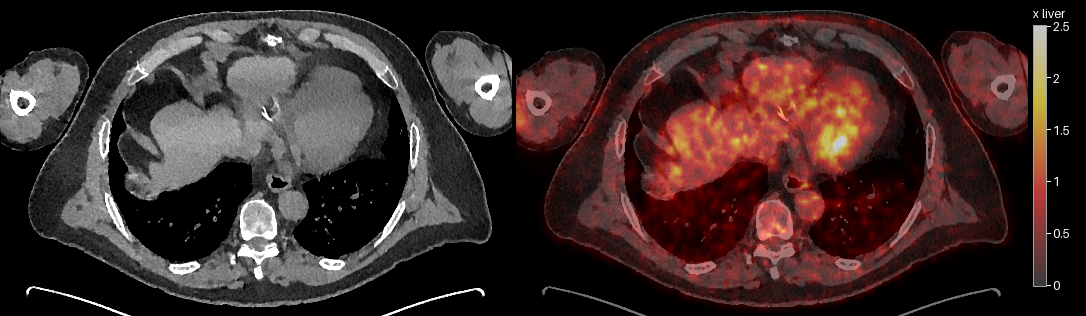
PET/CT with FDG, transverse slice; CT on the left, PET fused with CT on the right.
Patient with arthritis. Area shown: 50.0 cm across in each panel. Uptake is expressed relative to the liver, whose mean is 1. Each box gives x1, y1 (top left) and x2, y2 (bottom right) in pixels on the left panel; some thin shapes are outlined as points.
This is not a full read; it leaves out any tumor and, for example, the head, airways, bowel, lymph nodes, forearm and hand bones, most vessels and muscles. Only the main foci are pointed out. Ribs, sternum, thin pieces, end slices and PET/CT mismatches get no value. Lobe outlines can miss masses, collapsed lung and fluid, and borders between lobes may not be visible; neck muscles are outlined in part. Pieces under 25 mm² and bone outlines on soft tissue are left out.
Level of the lung bases and upper abdomen.
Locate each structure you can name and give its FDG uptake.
On this slice:
- Liver: x1=140 y1=99 x2=253 y2=201 and x1=224 y1=54 x2=300 y2=106; mean uptake on this slice 1.0 times the whole liver's mean
- Lower lobe of the left lung: x1=293 y1=156 x2=407 y2=258; about 0.3 x liver
- Lower lobe of the right lung: x1=107 y1=145 x2=251 y2=261; about 0.4 x liver
- Middle lobe of the right lung: x1=109 y1=107 x2=123 y2=146
- Upper lobe of the left lung: x1=378 y1=98 x2=410 y2=166; about 0.1 x liver
- Heart muscle: x1=286 y1=86 x2=373 y2=168; about 0.7 x liver
- Right atrium: x1=241 y1=108 x2=270 y2=141; about 0.9 x liver
- Left ventricle: x1=297 y1=108 x2=351 y2=154; about 1.9 x liver
- Right ventricle: x1=268 y1=68 x2=356 y2=121; about 0.9 x liver
- Aorta: x1=278 y1=190 x2=307 y2=219; about 0.8 x liver
- IVC: x1=236 y1=144 x2=258 y2=160 and x1=230 y1=137 x2=244 y2=149
- Left paraspinal muscles: x1=264 y1=257 x2=320 y2=281; about 0.4 x liver
- Right paraspinal muscles: x1=197 y1=260 x2=251 y2=284; about 0.4 x liver
- Left humerus: x1=476 y1=73 x2=499 y2=98; about 0.2 x liver
- Right humerus: x1=9 y1=88 x2=34 y2=115; about 0.3 x liver
- Vertebrae (parts of three levels): x1=239 y1=200 x2=277 y2=239 and x1=265 y1=243 x2=275 y2=249 and x1=238 y1=248 x2=278 y2=264 and x1=255 y1=268 x2=261 y2=278; about 0.8 x liver
- Right ribs: x1=129 y1=65 x2=148 y2=84 and x1=100 y1=120 x2=110 y2=159 and x1=106 y1=194 x2=128 y2=238 and x1=171 y1=262 x2=201 y2=273
- Left ribs: x1=377 y1=66 x2=397 y2=88 and x1=411 y1=123 x2=419 y2=168 and x1=374 y1=202 x2=404 y2=245 and x1=317 y1=259 x2=344 y2=269